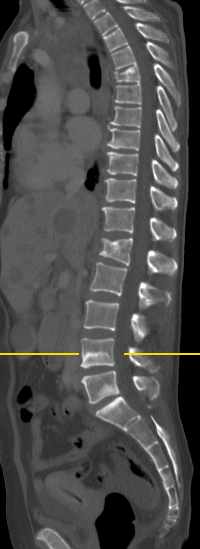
Sagittal CT along the spine; the yellow line, broken over the vertebra, marks the level of the next picture.
The line crosses the L4 vertebral body.
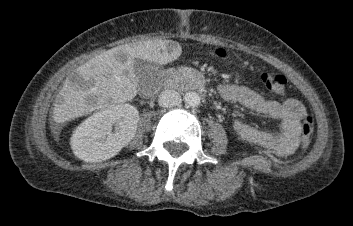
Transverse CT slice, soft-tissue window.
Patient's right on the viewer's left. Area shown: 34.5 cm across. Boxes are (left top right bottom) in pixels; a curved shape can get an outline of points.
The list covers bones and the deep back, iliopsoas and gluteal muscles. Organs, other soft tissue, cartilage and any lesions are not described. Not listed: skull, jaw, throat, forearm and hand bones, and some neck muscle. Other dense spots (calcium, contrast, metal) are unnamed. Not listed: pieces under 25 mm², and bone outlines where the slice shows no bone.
L4 at outline 174,110 184,110 198,121 202,152 216,163 199,163 196,158 192,163 183,161 175,170 172,189 168,191 165,188 168,162 156,157 150,160 149,155 137,153 153,143 160,119. Left paraspinal muscles at (178 165 240 204). Right paraspinal muscles: (108 161 164 201). Left psoas muscle at (205 119 226 153). The right psoas muscle is at (132 111 152 146).